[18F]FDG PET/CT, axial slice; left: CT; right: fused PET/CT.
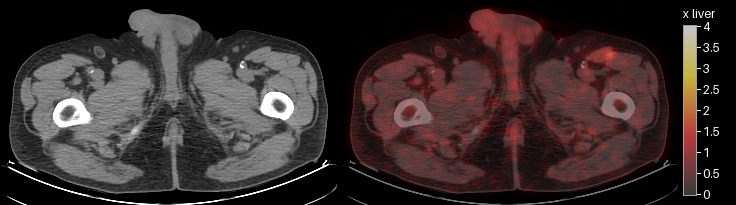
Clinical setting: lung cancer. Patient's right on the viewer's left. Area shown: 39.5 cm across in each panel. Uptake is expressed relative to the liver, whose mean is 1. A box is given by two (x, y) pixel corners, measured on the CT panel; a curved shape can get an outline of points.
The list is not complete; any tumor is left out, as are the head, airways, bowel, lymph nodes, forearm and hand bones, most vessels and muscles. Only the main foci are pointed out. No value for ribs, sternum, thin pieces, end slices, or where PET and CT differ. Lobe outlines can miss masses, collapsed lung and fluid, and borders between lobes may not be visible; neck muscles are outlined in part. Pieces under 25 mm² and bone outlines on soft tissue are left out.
Level of the upper thighs, below the pelvic bones.
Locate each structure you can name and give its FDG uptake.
Anatomy and uptake:
Left gluteus maximus: (210, 134)-(293, 180); mean uptake 0.3 times the liver's
Right gluteus maximus: (50, 144)-(137, 182); mean uptake 0.4 times the liver's
Left femur: (260, 91)-(293, 119); mean uptake 0.4 times the liver's
Right femur: (53, 98)-(91, 127); mean uptake 0.5 times the liver's